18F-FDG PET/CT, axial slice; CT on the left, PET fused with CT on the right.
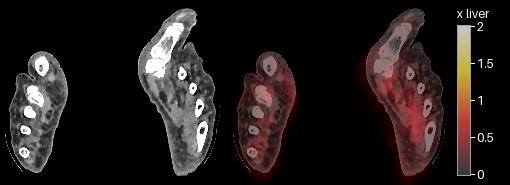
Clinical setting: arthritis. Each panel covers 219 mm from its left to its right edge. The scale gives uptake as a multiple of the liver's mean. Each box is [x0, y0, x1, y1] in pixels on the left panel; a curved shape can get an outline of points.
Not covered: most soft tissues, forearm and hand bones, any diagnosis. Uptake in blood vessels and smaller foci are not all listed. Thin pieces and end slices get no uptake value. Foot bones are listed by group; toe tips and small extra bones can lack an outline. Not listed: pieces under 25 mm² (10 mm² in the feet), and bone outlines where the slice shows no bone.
The slice passes through the ankles or feet.
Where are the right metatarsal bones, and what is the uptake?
At [24, 90, 43, 118] and [19, 145, 29, 157] and [21, 124, 30, 134]; mean uptake 0.2 times the liver's.
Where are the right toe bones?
At [34, 56, 49, 77] and [27, 84, 38, 92].
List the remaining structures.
Left metatarsal bones: [196, 96, 207, 150] and [147, 56, 167, 77] and [177, 67, 186, 78] and [190, 82, 196, 94]; mean uptake 0.2 times the liver's
Left toe bones: [151, 19, 184, 58]; mean uptake 0.1 times the liver's